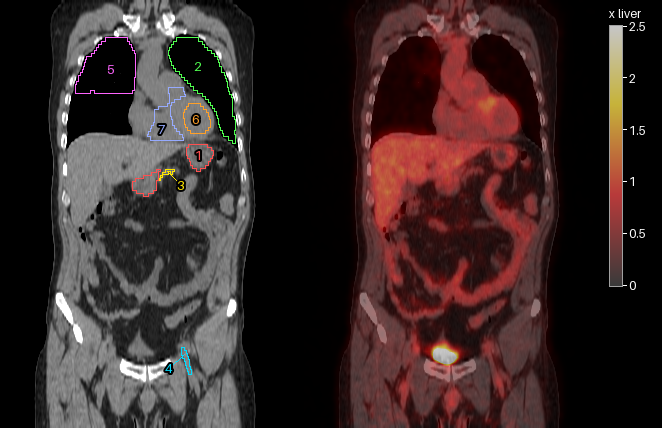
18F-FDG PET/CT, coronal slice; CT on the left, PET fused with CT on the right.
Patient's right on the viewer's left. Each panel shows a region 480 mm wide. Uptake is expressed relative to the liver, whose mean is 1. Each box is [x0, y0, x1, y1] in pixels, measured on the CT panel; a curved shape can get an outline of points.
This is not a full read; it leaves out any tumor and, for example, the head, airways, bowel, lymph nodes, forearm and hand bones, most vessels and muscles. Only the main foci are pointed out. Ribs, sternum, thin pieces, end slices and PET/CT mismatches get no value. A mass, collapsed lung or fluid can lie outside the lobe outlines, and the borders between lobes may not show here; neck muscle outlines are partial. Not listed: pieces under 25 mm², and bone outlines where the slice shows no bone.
The plane lies in the front part of the trunk.
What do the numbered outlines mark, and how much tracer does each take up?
1: stomach, mean uptake 0.6 times the liver's
2: left upper lobe, mean uptake 0.1 times the liver's
3: pancreas
4: left external iliac or femoral vein
5: right upper lobe, mean uptake 0.2 times the liver's
6: left ventricle, mean uptake 0.7 times the liver's
7: right ventricle, mean uptake 0.6 times the liver's
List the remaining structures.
Urinary bladder: [130, 350, 150, 361]; peak over 2.5 x liver, where the scale ends
Gallbladder: [99, 181, 112, 199]; mean uptake 0.5 times the liver's
Liver: [68, 134, 186, 227]; mean uptake on this slice 1.0 times the whole liver's mean
Right lower lobe: [68, 134, 74, 143]
Right middle lobe: [68, 91, 131, 136]; mean uptake 0.2 times the liver's
Myocardium: [171, 97, 215, 140]; mean uptake 0.8 times the liver's
Right atrium: [127, 91, 153, 133]; mean uptake 0.6 times the liver's
Aorta: [138, 44, 164, 102]; mean uptake 0.7 times the liver's
Left external iliac or femoral artery: [183, 341, 189, 352]
Right external iliac or femoral artery: [106, 334, 111, 343]
Right external iliac or femoral vein: [108, 344, 115, 358]
Portal and splenic vein: [126, 159, 127, 165]
Pulmonary artery: [159, 72, 181, 86]; mean uptake 0.7 times the liver's
Right gluteus minimus: [59, 312, 61, 321]
Left iliopsoas: [194, 309, 225, 374]; mean uptake 0.2 times the liver's
Right iliopsoas: [73, 309, 104, 380]; mean uptake 0.3 times the liver's
Left pubic bone: [148, 359, 171, 380]; mean uptake 0.3 times the liver's
Left ilium: [227, 300, 235, 315]
Right ilium: outline 56,294 62,294 64,302 71,312 73,324 79,328 82,337 81,343 76,340 73,330 74,325 68,321 64,312 57,305; mean uptake 0.2 times the liver's
Right pubic bone: [120, 359, 145, 380]; mean uptake 0.5 times the liver's
Left clavicle: [162, 12, 173, 27]
Right clavicle: [124, 16, 139, 33]; mean uptake 0.3 times the liver's
Sternum: [157, 22, 168, 33]
Right ribs: [115, 31, 118, 36] and [94, 37, 101, 43] and [78, 56, 82, 65] and [70, 75, 74, 86] and [65, 94, 70, 105] and [62, 112, 67, 124] and [61, 134, 66, 149] and [63, 162, 66, 174] and [62, 191, 67, 202]
Left ribs: [198, 34, 205, 40] and [216, 50, 221, 58] and [226, 72, 231, 80] and [233, 94, 237, 102] and [236, 116, 240, 124] and [238, 137, 241, 152] and [241, 169, 245, 180]